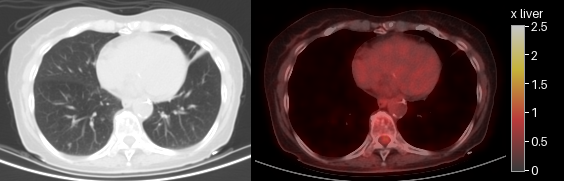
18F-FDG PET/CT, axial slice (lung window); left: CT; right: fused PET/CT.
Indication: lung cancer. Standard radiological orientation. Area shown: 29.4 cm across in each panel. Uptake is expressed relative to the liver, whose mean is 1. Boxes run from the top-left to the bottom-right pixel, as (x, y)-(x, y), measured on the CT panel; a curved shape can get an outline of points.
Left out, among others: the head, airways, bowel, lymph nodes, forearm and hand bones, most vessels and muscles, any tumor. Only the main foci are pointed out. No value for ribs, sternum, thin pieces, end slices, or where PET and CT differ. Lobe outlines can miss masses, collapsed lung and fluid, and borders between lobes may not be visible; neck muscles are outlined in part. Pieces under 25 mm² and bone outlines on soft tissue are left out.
Chest.
[{"structure": "lower lobe of the left lung", "location": "(142, 52)-(220, 149)", "uptake": "about 0.1 x liver"}, {"structure": "lower lobe of the right lung", "location": "(33, 79)-(122, 155)", "uptake": "about 0.2 x liver"}, {"structure": "middle lobe of the right lung", "location": "(34, 31)-(118, 85)", "uptake": "about 0.1 x liver"}, {"structure": "upper lobe of the left lung", "location": "outline (159, 31) (172, 32) (185, 40) (197, 43) (201, 54) (191, 62) (169, 35) (157, 32)"}, {"structure": "heart muscle", "location": "outline (165, 44) (174, 45) (182, 51) (186, 71) (176, 92) (168, 97) (158, 98) (150, 92) (167, 91) (179, 77) (181, 63) (178, 54) (172, 49) (165, 49) (137, 75) (135, 69) (153, 50)"}, {"structure": "left atrium", "location": "(125, 78)-(148, 93)"}, {"structure": "right atrium", "location": "(95, 51)-(132, 88)", "uptake": "about 0.6 x liver"}, {"structure": "left ventricle", "location": "(138, 50)-(180, 92)", "uptake": "about 0.6 x liver"}, {"structure": "right ventricle", "location": "(114, 36)-(164, 70)", "uptake": "about 0.6 x liver"}, {"structure": "aorta", "location": "(133, 98)-(151, 117)", "uptake": "about 0.6 x liver"}, {"structure": "left paraspinal muscles", "location": "(133, 152)-(164, 165)", "uptake": "about 0.4 x liver"}, {"structure": "right paraspinal muscles", "location": "(99, 153)-(124, 166)"}, {"structure": "sternum", "location": "(122, 25)-(131, 33)"}, {"structure": "vertebrae (parts of two levels)", "location": "(108, 112)-(149, 155) and (125, 150)-(134, 159)", "uptake": "about 0.8 x liver"}, {"structure": "right ribs", "location": "(40, 45)-(50, 54) and (30, 66)-(37, 80) and (29, 94)-(33, 112) and (40, 134)-(69, 161) and (89, 137)-(115, 159)"}, {"structure": "left ribs", "location": "(179, 31)-(191, 38) and (202, 41)-(211, 50) and (215, 58)-(224, 71) and (221, 86)-(225, 102) and (197, 122)-(217, 149) and (143, 135)-(174, 154)"}]